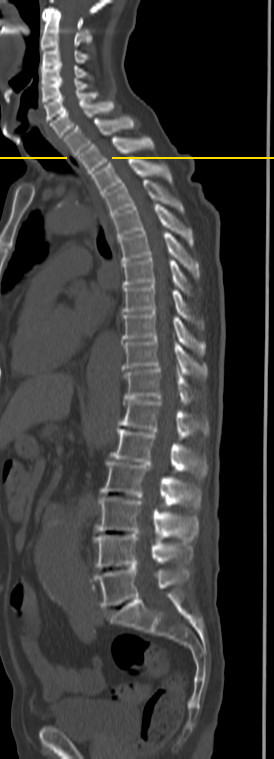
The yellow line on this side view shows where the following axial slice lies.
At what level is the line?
The slice is at T2.
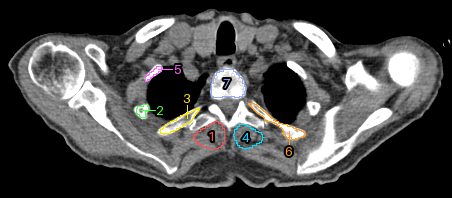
CT, axial slice, soft-tissue window.
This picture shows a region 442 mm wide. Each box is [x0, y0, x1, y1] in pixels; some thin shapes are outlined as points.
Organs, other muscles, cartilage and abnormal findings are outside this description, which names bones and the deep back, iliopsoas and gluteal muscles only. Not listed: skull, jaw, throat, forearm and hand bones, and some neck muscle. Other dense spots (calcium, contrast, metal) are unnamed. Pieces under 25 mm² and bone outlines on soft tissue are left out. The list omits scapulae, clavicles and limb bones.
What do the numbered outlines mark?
1: right deep back muscles
2: right 2nd rib
3: right 3rd rib
4: left deep back muscles
5: right 1st rib
6: left 3rd rib
7: T2 vertebra
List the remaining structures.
Part of T3: [228, 101, 262, 128] and [190, 114, 213, 130] and [210, 104, 224, 117]
Left 1st rib: [286, 61, 305, 77]
Left 2nd rib: [307, 101, 318, 114]